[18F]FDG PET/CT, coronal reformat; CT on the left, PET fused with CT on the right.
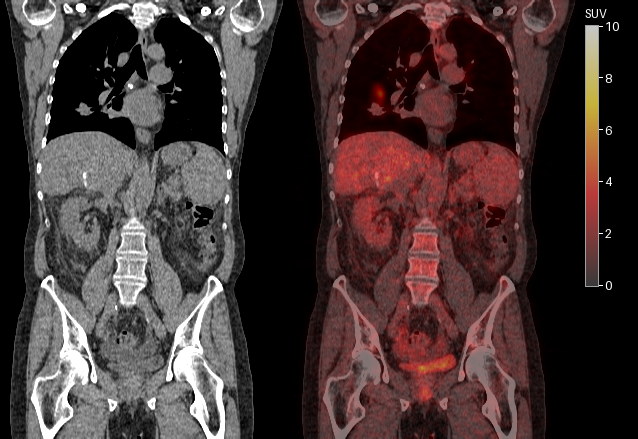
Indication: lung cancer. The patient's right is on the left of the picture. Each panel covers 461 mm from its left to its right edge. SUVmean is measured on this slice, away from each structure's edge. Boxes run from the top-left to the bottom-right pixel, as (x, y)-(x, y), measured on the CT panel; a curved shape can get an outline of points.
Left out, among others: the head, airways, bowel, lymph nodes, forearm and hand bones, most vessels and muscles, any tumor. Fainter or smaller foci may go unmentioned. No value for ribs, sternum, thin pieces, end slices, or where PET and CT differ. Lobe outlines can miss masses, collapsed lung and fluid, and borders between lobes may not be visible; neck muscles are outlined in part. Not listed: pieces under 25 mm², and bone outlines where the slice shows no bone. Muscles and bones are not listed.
The plane lies in the middle of the trunk.
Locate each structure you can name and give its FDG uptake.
Outlined structures:
- Left adrenal gland: (156, 188)-(165, 203)
- Urinary bladder: (129, 355)-(163, 370) and (107, 362)-(120, 369); peak SUV 5.9 in this picture
- Right kidney: (60, 197)-(99, 249); SUVmean 2.4, similar to the liver
- Liver: (41, 131)-(136, 194); SUVmean 2.7
- Left lower lobe: (154, 105)-(223, 153); SUVmean 0.3, well below the liver
- Right lower lobe: (46, 94)-(134, 147) and (112, 96)-(120, 110) and (93, 96)-(97, 106); SUVmean 0.5, well below the liver
- Right middle lobe: (93, 92)-(99, 95)
- Left upper lobe: (154, 19)-(221, 112) and (166, 96)-(170, 102); SUVmean 0.5, well below the liver
- Right upper lobe: (53, 13)-(136, 100); SUVmean 0.6, well below the liver
- Pancreas: (164, 182)-(180, 200); SUVmean 1.9, below the liver
- Spleen: (181, 143)-(224, 203); SUVmean 2.3, similar to the liver
- Stomach: (161, 143)-(191, 166); SUVmean 2.1, below the liver
- Left atrium: (123, 92)-(155, 123); SUVmean 1.6, below the liver
- Aorta: (135, 156)-(153, 209) and (148, 45)-(163, 59); SUVmean 2.1, below the liver
- Left iliac vein: outline (139, 293) (147, 296) (150, 307) (164, 326) (165, 335) (163, 339) (157, 337) (149, 315) (137, 307) (137, 295); SUVmean 1.6, below the liver
- Right iliac vein: outline (113, 291) (116, 293) (114, 305) (106, 319) (101, 337) (97, 337) (96, 326) (103, 314) (107, 296); SUVmean 1.9, below the liver
- Inferior vena cava: outline (123, 154) (125, 158) (124, 173) (122, 181) (113, 195) (111, 207) (104, 200) (101, 188) (107, 176) (119, 170); SUVmean 1.8, below the liver
- Portal and splenic vein: (162, 184)-(166, 187)
- Pulmonary artery: (151, 66)-(169, 82); SUVmean 1.9, below the liver
Focal uptake in the right lung field, at (84, 90)-(90, 98): peak SUV 5.0 in this picture.
There is also increased uptake at (131, 390)-(134, 393) (peak SUV 4.3 in this picture), outside the named organs.